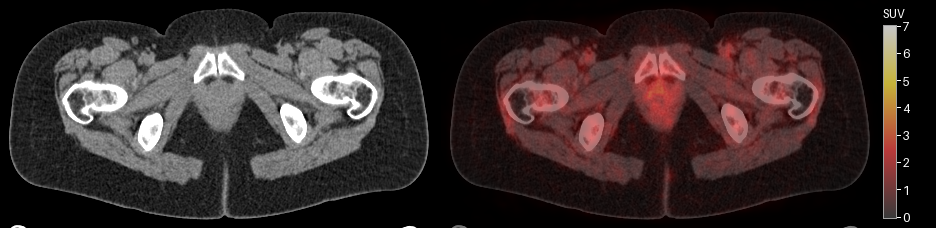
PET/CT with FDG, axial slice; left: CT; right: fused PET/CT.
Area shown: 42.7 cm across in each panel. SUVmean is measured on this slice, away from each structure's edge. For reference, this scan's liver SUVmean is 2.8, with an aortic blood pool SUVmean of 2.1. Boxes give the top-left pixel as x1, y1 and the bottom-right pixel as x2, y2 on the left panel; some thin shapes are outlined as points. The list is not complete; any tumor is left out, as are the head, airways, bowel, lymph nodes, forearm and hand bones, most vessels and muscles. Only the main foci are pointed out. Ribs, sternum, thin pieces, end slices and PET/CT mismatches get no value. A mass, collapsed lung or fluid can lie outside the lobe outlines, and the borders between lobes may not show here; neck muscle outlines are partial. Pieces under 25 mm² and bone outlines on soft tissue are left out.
Pelvic level.
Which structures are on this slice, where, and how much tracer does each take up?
Structures:
- Left gluteus maximus: x1=255 y1=125 x2=368 y2=178; mean SUV 0.7
- Right gluteus maximus: outline 72,125 112,136 138,154 168,154 191,159 197,162 200,170 195,177 186,180 153,177 82,146 70,130; mean SUV 0.7
- Left iliopsoas muscle: x1=299 y1=48 x2=332 y2=70; mean SUV 1.1
- Right iliopsoas muscle: x1=105 y1=59 x2=135 y2=81; mean SUV 0.9
- Left ischium: x1=281 y1=104 x2=306 y2=143; mean SUV 1.6
- Left pubis: x1=218 y1=50 x2=243 y2=81; mean SUV 1.9
- Right ischium: x1=138 y1=113 x2=161 y2=150; mean SUV 1.6
- Right body of the pubic bone: x1=195 y1=51 x2=215 y2=83; mean SUV 2.0
- Left femur: x1=310 y1=73 x2=376 y2=118; mean SUV 0.9
- Right femur: x1=63 y1=80 x2=128 y2=123; mean SUV 1.0